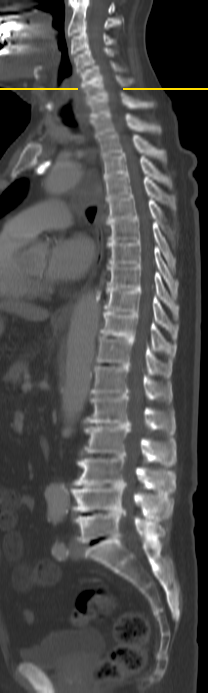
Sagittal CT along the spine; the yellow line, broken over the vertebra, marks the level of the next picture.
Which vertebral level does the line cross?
Level: C6.
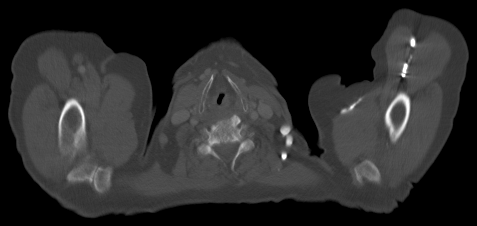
CT, axial slice, bone window.
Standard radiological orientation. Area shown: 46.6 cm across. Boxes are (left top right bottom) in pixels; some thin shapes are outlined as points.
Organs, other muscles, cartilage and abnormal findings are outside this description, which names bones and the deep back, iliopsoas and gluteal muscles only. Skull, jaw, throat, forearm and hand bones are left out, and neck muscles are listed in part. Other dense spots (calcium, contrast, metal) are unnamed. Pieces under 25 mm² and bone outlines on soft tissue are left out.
C6 vertebra: (198 116 245 158) and (232 143 252 169). Part of C7: (241 139 252 145). The right clavicle is at (93 167 111 191). The left humerus is at (384 91 410 143). The right humerus is at (58 97 86 158). The left scapula is at (357 161 379 182). Right scapula at (68 158 96 182). Left deep back muscles (part) at (238 155 260 177). Right deep back muscles (part) at (192 159 219 182).